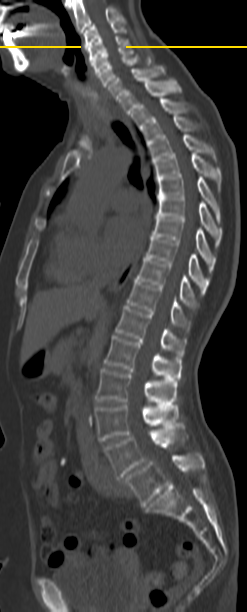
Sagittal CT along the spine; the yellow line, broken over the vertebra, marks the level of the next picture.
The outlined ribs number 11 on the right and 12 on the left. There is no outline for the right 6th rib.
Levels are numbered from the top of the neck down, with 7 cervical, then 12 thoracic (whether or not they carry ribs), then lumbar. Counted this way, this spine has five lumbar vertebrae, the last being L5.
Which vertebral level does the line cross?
The slice is at C4.
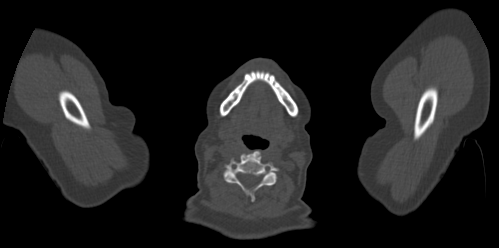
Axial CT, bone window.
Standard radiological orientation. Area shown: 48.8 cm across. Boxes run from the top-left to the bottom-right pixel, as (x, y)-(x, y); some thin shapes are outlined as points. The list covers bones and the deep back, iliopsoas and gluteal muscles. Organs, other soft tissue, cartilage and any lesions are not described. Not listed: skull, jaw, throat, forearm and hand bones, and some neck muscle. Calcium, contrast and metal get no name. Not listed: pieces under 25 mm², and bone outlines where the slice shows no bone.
Structures:
C4 vertebra: (224, 155)-(278, 181) and (244, 175)-(276, 201)
Part of C5: (263, 173)-(273, 179) and (237, 181)-(245, 189)
Left humerus: (413, 86)-(438, 140)
Right humerus: (58, 89)-(91, 130)